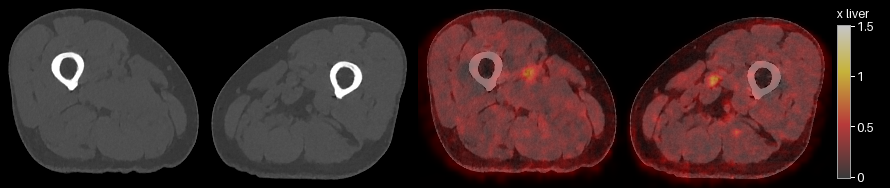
[18F]FDG PET/CT, axial slice (bone window); left: CT; right: fused PET/CT.
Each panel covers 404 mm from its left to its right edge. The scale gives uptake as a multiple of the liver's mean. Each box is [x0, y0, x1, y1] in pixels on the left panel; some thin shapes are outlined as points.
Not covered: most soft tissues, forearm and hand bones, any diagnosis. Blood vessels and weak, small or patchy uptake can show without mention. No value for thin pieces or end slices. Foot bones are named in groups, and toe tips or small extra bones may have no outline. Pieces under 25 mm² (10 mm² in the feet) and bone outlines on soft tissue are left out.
Thighs.
The left femur is at [329, 59, 363, 98], about 0.2 x liver. Right femur, [51, 50, 84, 90], about 0.2 x liver.